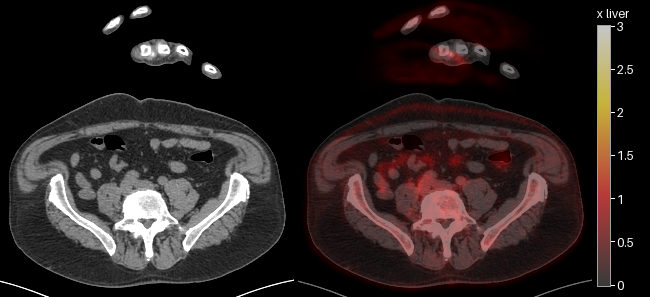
PET/CT with FDG, axial slice; CT on the left, PET fused with CT on the right.
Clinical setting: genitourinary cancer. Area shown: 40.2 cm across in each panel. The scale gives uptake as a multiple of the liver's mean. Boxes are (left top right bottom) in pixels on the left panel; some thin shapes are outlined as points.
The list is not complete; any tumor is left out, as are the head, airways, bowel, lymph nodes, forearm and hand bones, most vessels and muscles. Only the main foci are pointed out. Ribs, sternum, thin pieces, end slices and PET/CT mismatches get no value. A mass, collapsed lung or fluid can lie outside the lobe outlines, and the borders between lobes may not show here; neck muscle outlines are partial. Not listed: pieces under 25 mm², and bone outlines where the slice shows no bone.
Pelvis.
The left iliac artery is at (158 176 167 185). Right iliac artery: (125 170 139 179). Left common iliac vein (133 180 154 188): about 0.5 x liver. Right common iliac vein (119 179 132 194): about 0.8 x liver. The left paraspinal muscles are at (155 236 182 267), about 0.2 x liver. Right paraspinal muscles (116 236 144 267): about 0.3 x liver. The left gluteus medius is at (195 203 245 248), about 0.2 x liver. Right gluteus medius, outline 49,207 56,209 92,234 101,243 101,250 96,250 62,231 48,218, about 0.2 x liver. The left psoas muscle is at (163 179 195 213), about 0.2 x liver. Left iliacus muscle outline 227,177 228,190 223,202 200,221 190,223 193,215 218,194: about 0.2 x liver. Right psoas muscle, (97 184 121 216), about 0.4 x liver. The right iliacus muscle is at (81 213 102 225). The left iliac bone is at outline 233,173 246,179 249,190 248,198 237,203 210,224 186,251 183,245 186,232 224,202, about 0.5 x liver. The right iliac bone is at outline 58,174 64,184 70,207 80,217 98,226 112,238 115,246 111,255 98,237 71,219 49,200 50,181, about 0.5 x liver. Vertebrae (parts of two levels), (115 190 177 256) and (135 232 139 236), about 0.6 x liver.